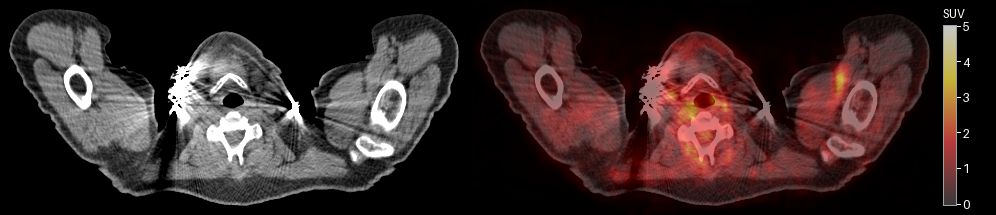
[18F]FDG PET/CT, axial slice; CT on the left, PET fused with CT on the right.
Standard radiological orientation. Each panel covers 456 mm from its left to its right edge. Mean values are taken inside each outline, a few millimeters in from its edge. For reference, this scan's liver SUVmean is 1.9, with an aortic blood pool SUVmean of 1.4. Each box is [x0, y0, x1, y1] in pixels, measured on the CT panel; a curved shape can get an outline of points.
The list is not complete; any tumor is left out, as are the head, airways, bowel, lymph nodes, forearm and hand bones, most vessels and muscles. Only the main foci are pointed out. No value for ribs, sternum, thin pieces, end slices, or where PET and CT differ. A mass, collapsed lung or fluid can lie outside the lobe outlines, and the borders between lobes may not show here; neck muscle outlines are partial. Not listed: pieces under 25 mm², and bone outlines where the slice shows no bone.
Level of the middle cervical spine.
Structures:
- Left deep back muscles (part): [247, 149, 263, 167]
- Left clavicle: [351, 151, 358, 160]
- Left humerus: [369, 80, 405, 132]; SUVmean 0.8
- Right humerus: [64, 64, 92, 109]; SUVmean 0.6
- Left scapula: [357, 135, 393, 157]; SUVmean 0.8
- Cervical vertebrae (parts of two levels): [227, 112, 240, 117] and outline 242,117 246,118 248,126 258,123 261,134 244,143 241,164 237,154 233,154 230,161 224,143 220,139 208,139 207,131 211,125 218,128 221,118 227,123 238,123; SUVmean 1.6
A focus of increased uptake lies in the left arm or shoulder, at [365, 72, 373, 90]; peak SUV 3.4 in this picture. Focal uptake at the level of the middle of the neck, right of the midline, in front of the spine, at [214, 103, 225, 118]: peak SUV 3.2 in this picture.